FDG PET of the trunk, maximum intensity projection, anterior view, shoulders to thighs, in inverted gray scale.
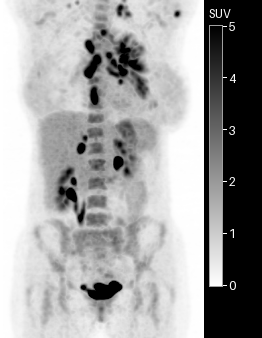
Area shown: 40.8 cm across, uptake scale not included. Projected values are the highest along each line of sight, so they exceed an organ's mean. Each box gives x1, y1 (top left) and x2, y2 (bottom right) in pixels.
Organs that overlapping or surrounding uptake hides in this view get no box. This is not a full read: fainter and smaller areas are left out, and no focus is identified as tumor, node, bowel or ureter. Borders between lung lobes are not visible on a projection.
| Structure | Location | Uptake |
|---|---|---|
| left kidney | x1=109 y1=132 x2=142 y2=183 | peak above the display maximum of SUV 5 |
| right kidney | x1=47 y1=165 x2=78 y2=213 | peak above the display maximum of SUV 5 |
| bladder | x1=79 y1=278 x2=122 y2=305 | peak above the display maximum of SUV 5 |
An area of increased uptake lies in the chest, near the midline, covering x1=82 y1=32 x2=102 y2=79; peak above the display maximum of SUV 5. There is a focus of increased uptake in the chest, near the midline (peak above the display maximum of SUV 5), at x1=88 y1=86 x2=100 y2=105. An area of increased uptake lies in the left lung field, in or next to the upper lobe of the left lung, covering x1=98 y1=28 x2=147 y2=98; peak above the display maximum of SUV 5. Focal uptake over the left humerus, at x1=174 y1=11 x2=180 y2=17: peak above the display maximum of SUV 5. There is a focus of increased uptake in the lower neck, left of the midline (peak above the display maximum of SUV 5), at x1=115 y1=4 x2=131 y2=17.
Further increased uptake at x1=76 y1=203 x2=84 y2=222 (peak above the display maximum of SUV 5) lies outside the named organs, though on this projection it may overlap them. There is also increased uptake at x1=77 y1=142 x2=85 y2=154 on this projection (peak above the display maximum of SUV 5).